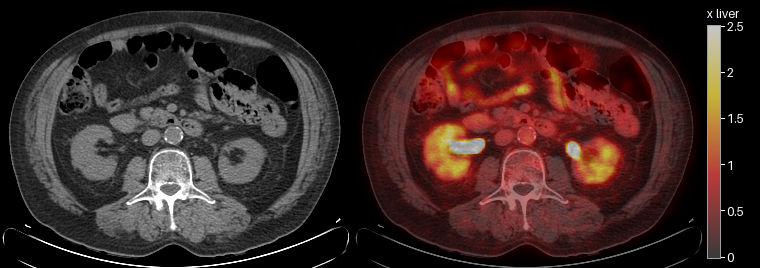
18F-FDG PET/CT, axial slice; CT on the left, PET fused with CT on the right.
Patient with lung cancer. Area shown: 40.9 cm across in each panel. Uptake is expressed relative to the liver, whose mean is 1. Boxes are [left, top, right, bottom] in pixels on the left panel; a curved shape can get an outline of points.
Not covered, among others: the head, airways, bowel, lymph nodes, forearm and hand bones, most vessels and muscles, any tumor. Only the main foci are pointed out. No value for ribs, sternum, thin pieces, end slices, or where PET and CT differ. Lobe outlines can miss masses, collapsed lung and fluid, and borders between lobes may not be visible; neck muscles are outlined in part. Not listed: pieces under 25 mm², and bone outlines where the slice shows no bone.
The slice passes through the abdomen.
Anatomy and uptake:
- Left kidney: [219, 138, 264, 183]; mean uptake 1.4 times the liver's
- Right kidney: [70, 125, 117, 179]; mean uptake 1.5 times the liver's
- Pancreas: [141, 107, 168, 120]; mean uptake 0.7 times the liver's
- Aorta: [164, 126, 182, 143]; mean uptake 0.9 times the liver's
- Inferior vena cava: [142, 130, 160, 144]; mean uptake 0.8 times the liver's
- Left deep back muscles: [177, 202, 244, 239]; mean uptake 0.3 times the liver's
- Right deep back muscles: [100, 204, 167, 238]; mean uptake 0.4 times the liver's
- Left psoas: [194, 158, 217, 191]; mean uptake 0.3 times the liver's
- Right psoas: [124, 158, 144, 192]; mean uptake 0.5 times the liver's
- Vertebra: outline 164,150 177,150 186,156 191,183 213,203 197,197 176,198 172,203 171,217 165,198 157,201 158,206 146,199 127,204 147,187 150,163 157,153 and [171, 223, 174, 228]; mean uptake 0.6 times the liver's
On PET there is increased uptake at [214, 142, 226, 157], in or next to the left kidney (peak above 2.5 times the liver's mean, the top of the scale). On PET there is increased uptake at [90, 138, 131, 153] and [94, 130, 96, 136], in or next to the right kidney (highest among them: peak above 2.5 times the liver's mean, the top of the scale).